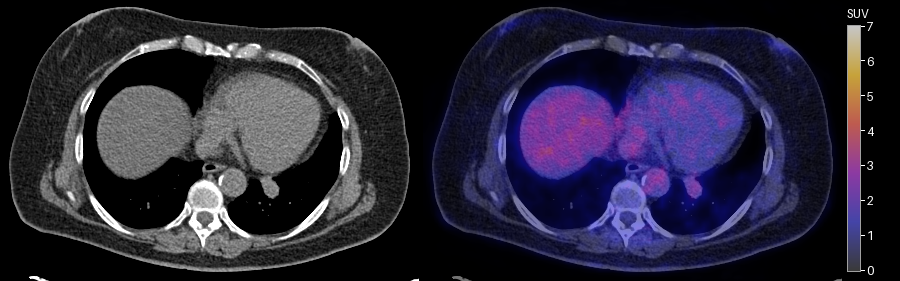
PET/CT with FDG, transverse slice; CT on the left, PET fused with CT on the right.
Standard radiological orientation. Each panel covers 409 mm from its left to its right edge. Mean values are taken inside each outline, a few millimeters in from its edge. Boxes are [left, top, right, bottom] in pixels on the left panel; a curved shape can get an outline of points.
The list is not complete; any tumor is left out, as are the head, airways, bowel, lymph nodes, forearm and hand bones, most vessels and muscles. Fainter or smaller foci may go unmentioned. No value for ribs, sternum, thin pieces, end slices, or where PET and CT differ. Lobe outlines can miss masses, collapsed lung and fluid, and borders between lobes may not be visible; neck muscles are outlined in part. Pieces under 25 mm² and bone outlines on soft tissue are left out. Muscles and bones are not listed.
Level of the lung bases and upper abdomen.
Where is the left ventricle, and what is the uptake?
At [244, 97, 314, 158]; SUVmean about 1.6.
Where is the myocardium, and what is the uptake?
Outline 298,89 314,97 320,106 322,115 314,138 302,155 286,167 277,170 258,167 252,157 274,159 289,153 303,141 315,121 315,106 302,96 289,99 265,121 250,128 243,141 239,138 238,126 270,100; SUVmean about 1.5.
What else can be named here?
Left upper lobe: [313, 114, 342, 159]
Right middle lobe: [98, 49, 211, 112]; SUVmean about 0.3
Right ventricle: [215, 74, 297, 125]; SUVmean about 1.7
Inferior vena cava: [195, 140, 217, 156]
Right atrium: [198, 99, 234, 150]; SUVmean about 2.1
Right lower lobe: outline 104,89 117,89 117,92 98,113 95,147 110,173 121,179 137,180 154,173 172,157 183,162 202,162 200,176 189,185 182,209 165,224 152,227 124,224 104,209 90,187 84,170 84,126 93,97; SUVmean about 0.7
Liver: [98, 86, 191, 176]; SUVmean about 2.6
Left lower lobe: [229, 157, 339, 233]; SUVmean about 0.7
Aorta: [219, 168, 246, 198]; SUVmean about 2.2